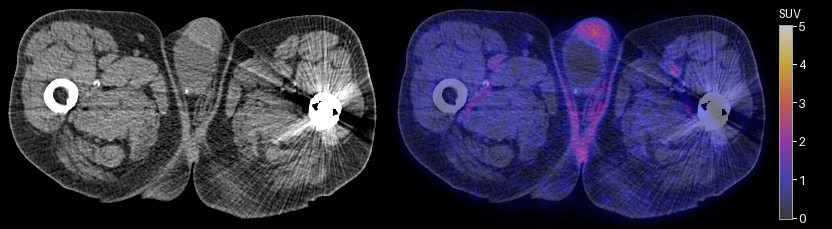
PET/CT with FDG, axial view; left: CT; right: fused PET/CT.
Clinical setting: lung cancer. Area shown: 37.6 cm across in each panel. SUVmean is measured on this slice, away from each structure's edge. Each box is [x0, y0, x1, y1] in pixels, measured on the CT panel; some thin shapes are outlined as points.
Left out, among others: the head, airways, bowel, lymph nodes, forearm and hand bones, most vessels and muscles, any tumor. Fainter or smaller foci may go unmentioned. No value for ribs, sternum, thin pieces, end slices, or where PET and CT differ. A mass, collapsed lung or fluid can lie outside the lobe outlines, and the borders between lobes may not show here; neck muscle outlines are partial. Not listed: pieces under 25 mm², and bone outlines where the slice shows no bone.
Upper thighs.
[{"structure": "left gluteus maximus", "location": "[274, 149, 320, 185]", "uptake": "SUVmean 0.6"}, {"structure": "left femur", "location": "[308, 91, 341, 131]", "uptake": "SUVmean 0.4"}, {"structure": "right femur", "location": "[44, 78, 77, 113]", "uptake": "SUVmean 0.6"}]